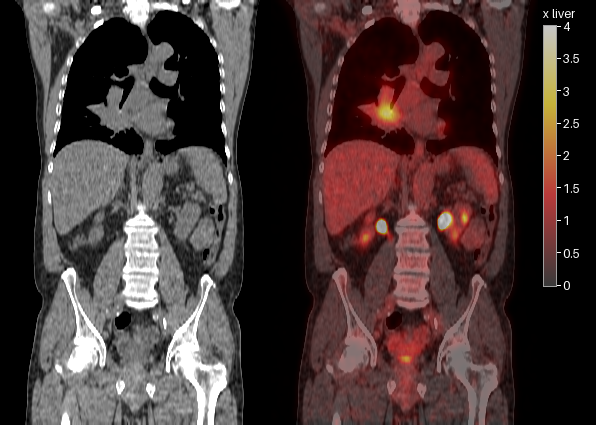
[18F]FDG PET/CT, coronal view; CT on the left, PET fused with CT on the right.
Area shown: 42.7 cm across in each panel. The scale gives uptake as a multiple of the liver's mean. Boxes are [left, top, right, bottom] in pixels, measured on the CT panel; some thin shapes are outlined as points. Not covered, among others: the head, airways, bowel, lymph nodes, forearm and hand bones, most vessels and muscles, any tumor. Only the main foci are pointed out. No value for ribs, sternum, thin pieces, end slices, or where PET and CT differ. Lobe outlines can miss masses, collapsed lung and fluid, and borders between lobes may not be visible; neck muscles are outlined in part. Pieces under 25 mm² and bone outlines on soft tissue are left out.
The plane lies in the middle of the trunk.
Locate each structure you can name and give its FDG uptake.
On this slice:
Right adrenal gland: [118, 178, 124, 193]
Urinary bladder: [122, 356, 151, 365]; peak uptake 2.5 times the liver's mean
Left kidney: [173, 200, 201, 240]; mean uptake 1.4 times the liver's
Right kidney: [88, 209, 104, 243]
Liver: [52, 141, 127, 233]; mean uptake on this slice 1.1 times the whole liver's mean
Left lower lobe: [156, 106, 226, 165]; mean uptake 0.3 times the liver's
Right lower lobe: [54, 106, 142, 155]; mean uptake 0.4 times the liver's
Left upper lobe: [148, 9, 221, 115]; mean uptake 0.2 times the liver's
Right upper lobe: [64, 19, 146, 108]; mean uptake 0.3 times the liver's
Pancreas: [191, 194, 202, 199]
Spleen: [179, 147, 226, 202]; mean uptake 0.9 times the liver's
Stomach: [165, 156, 178, 174]
Left atrium: [132, 109, 162, 133]; mean uptake 0.8 times the liver's
Aorta: [142, 162, 161, 202] and [153, 44, 172, 68]; mean uptake 0.8 times the liver's
Left iliac artery: [164, 312, 169, 333]
Right iliac artery: [106, 309, 110, 318]
Right external iliac artery: [102, 331, 105, 336]
Left iliac vein: [157, 309, 164, 333]
Right iliac vein: [110, 297, 119, 315]
Right external iliac vein: [106, 331, 108, 336]
Pulmonary artery: [159, 72, 174, 83]; mean uptake 0.7 times the liver's
Left gluteus medius: [208, 287, 231, 358]; mean uptake 0.3 times the liver's
Right gluteus medius: [40, 281, 66, 358]; mean uptake 0.3 times the liver's
Left gluteus minimus: [197, 309, 214, 361]; mean uptake 0.3 times the liver's
Right gluteus minimus: outline 67,297 71,300 74,309 75,324 69,343 60,352 56,352 62,334 67,327; mean uptake 0.3 times the liver's
Left iliopsoas: [158, 231, 200, 330]; mean uptake 0.3 times the liver's
Right iliopsoas: [76, 241, 124, 330] and [71, 378, 80, 390]; mean uptake 0.3 times the liver's
Left ilium and acetabulum: outline 204,275 208,275 208,277 212,281 213,286 212,283 204,305 202,306 196,325 195,336 198,349 196,349 195,352 181,352 180,355 172,355 169,362 169,371 166,371 167,353 170,344 172,343 174,334 179,330 179,328 182,327 182,325 185,324 187,319 189,319 190,316 193,315 193,312 199,305 202,296 201,281; mean uptake 0.4 times the liver's
Left inferior pubic (ischiopubic) ramus: [146, 384, 155, 396]
Right ilium and acetabulum: outline 67,269 73,269 75,272 74,290 77,302 80,303 86,318 95,328 104,344 105,365 99,365 99,356 95,355 91,349 74,343 77,330 76,312 62,277 63,272 66,272; mean uptake 0.5 times the liver's
Right pubic bone: [116, 381, 124, 393]
Sacrum: [126, 300, 152, 308]
Left clavicle: [183, 0, 189, 2]
Right clavicle: [92, 6, 99, 15]
Left femur: [173, 350, 226, 424]; mean uptake 0.2 times the liver's
Right femur: [66, 347, 97, 374] and [62, 409, 69, 424] and [56, 366, 63, 374]; mean uptake 0.3 times the liver's
Left humerus: [215, 0, 240, 8]; mean uptake 0.1 times the liver's
Right humerus: [43, 3, 53, 11]
Vertebrae (parts of 7 levels): [123, 0, 146, 5] and [129, 3, 147, 21] and [136, 19, 145, 24] and [131, 209, 151, 224] and [125, 228, 157, 246] and [123, 253, 157, 271] and [123, 275, 157, 299]; mean uptake 0.7 times the liver's
Right ribs: [124, 6, 127, 11] and [94, 19, 102, 27] and [76, 37, 83, 46] and [67, 56, 72, 65] and [62, 75, 66, 83] and [59, 91, 63, 99] and [56, 106, 60, 115] and [54, 122, 58, 133] and [51, 141, 54, 152] and [48, 162, 51, 171] and [48, 191, 50, 202]
Left ribs: [149, 3, 177, 11] and [194, 22, 202, 27] and [211, 37, 215, 46] and [219, 56, 222, 61] and [219, 69, 223, 77] and [220, 84, 224, 93] and [220, 103, 223, 111] and [222, 122, 226, 136] and [225, 147, 229, 158] and [229, 172, 232, 183]
Increased uptake in or close to the urinary bladder lies at [131, 356, 138, 361]; peak uptake 2.6 times the liver's mean. Increased uptake in or close to the left kidney lies at [167, 212, 181, 230] and [191, 212, 196, 221]; highest among them: peak over 4 x liver, where the scale ends. On PET there is increased uptake at [92, 234, 96, 240], in or next to the right kidney (peak uptake 2.3 times the liver's mean).
An area of increased uptake lies in the chest, right of the midline, covering [99, 87, 127, 124]; peak uptake 3.3 times the liver's mean.
Further areas of uptake in the abdomen or pelvis: [104, 219, 116, 233]; peak over 4 x liver, where the scale ends.